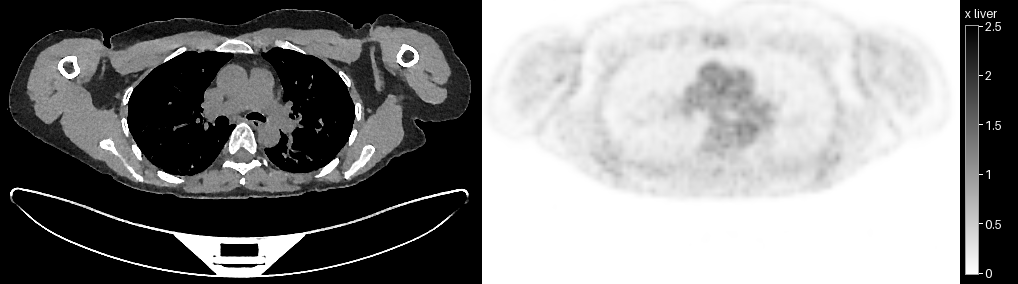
[18F]FDG PET/CT, transverse slice; left: CT; right: PET, darker meaning more uptake.
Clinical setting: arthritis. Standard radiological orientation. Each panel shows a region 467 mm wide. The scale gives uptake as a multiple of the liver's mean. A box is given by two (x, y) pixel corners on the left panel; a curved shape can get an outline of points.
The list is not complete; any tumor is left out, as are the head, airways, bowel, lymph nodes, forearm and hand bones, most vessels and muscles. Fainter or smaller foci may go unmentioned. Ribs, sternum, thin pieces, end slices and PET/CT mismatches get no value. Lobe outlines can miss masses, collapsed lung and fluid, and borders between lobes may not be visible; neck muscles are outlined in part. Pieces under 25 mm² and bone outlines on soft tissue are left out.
Chest.
[{"structure": "left lower lobe", "location": "(265, 134)-(338, 172)", "uptake": "mean uptake 0.3 times the liver's"}, {"structure": "right lower lobe", "location": "(153, 125)-(234, 174)", "uptake": "mean uptake 0.3 times the liver's"}, {"structure": "left upper lobe", "location": "(264, 48)-(354, 151)", "uptake": "mean uptake 0.2 times the liver's"}, {"structure": "right upper lobe", "location": "(127, 51)-(232, 162)", "uptake": "mean uptake 0.2 times the liver's"}, {"structure": "aorta", "location": "(216, 65)-(247, 95) and (258, 123)-(280, 147)", "uptake": "mean uptake 0.9 times the liver's"}, {"structure": "pulmonary artery", "location": "(220, 69)-(291, 128)", "uptake": "mean uptake 0.9 times the liver's"}, {"structure": "left deep back muscles", "location": "(247, 169)-(279, 186)", "uptake": "mean uptake 0.4 times the liver's"}, {"structure": "right deep back muscles", "location": "(206, 169)-(239, 186)", "uptake": "mean uptake 0.4 times the liver's"}, {"structure": "left humerus", "location": "(397, 43)-(418, 67)", "uptake": "mean uptake 0.3 times the liver's"}, {"structure": "right humerus", "location": "(58, 56)-(78, 78)", "uptake": "mean uptake 0.3 times the liver's"}, {"structure": "left scapula", "location": "outline (365, 146) (372, 146) (373, 148) (370, 158) (355, 173) (349, 177) (345, 176) (348, 169) (361, 158)"}, {"structure": "right scapula", "location": "(101, 140)-(141, 181)"}, {"structure": "sternum", "location": "(217, 39)-(253, 53)"}, {"structure": "vertebra", "location": "(229, 123)-(256, 154) and (223, 161)-(260, 173)", "uptake": "mean uptake 0.7 times the liver's"}, {"structure": "right ribs", "location": "(163, 49)-(183, 62) and (123, 89)-(131, 105) and (121, 120)-(128, 134) and (132, 146)-(140, 159) and (158, 172)-(183, 182)"}, {"structure": "left ribs", "location": "(281, 41)-(305, 54) and (340, 72)-(350, 86) and (355, 104)-(360, 120) and (349, 130)-(356, 145) and (315, 160)-(337, 177)"}]